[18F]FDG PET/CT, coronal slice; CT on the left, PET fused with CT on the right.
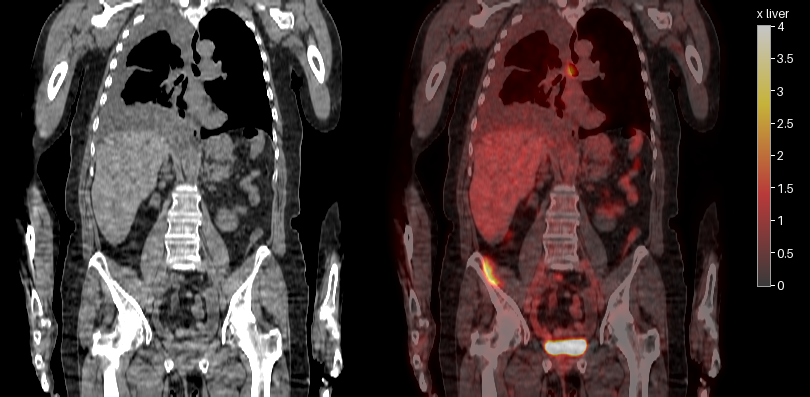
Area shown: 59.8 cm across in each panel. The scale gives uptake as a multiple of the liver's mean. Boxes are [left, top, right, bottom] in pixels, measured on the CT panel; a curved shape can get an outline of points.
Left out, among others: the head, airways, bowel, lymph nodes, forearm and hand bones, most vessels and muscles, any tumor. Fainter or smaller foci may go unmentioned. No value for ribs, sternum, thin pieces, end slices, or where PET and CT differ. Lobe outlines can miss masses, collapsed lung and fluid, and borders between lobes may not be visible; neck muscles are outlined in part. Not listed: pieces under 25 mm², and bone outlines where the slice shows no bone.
The plane lies in the middle of the trunk.
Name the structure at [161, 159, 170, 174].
Right adrenal.
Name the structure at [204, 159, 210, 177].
Left adrenal.
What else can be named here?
Right iliac vein: [157, 259, 165, 274]
Stomach with its contents: [204, 134, 232, 158]; about 0.7 x liver
Right gluteus medius: [78, 269, 99, 337]; about 0.3 x liver
Heart muscle: [203, 109, 226, 127]
Left gluteus minimus: [250, 284, 268, 327]; about 0.3 x liver
Left femur: [230, 319, 281, 396]; about 0.2 x liver
Lower lobe of the left lung: [201, 94, 271, 137]; about 0.2 x liver
Liver: [91, 128, 169, 246]; mean uptake on this slice 1.1 times the whole liver's mean
Right gluteus minimus: [99, 281, 115, 330]; about 0.4 x liver
Pancreas: [212, 166, 230, 180]; about 0.5 x liver
Right humerus: [48, 63, 66, 99]; about 0.3 x liver
Right iliac artery: outline 157,275 164,275 164,280 159,281 156,290 154,291 153,299 149,299 149,294 152,290
Left iliac artery: [207, 266, 218, 287]
Left iliac vein: [198, 259, 208, 271]
Left humerus: [308, 47, 323, 83]; about 0.2 x liver
Left ribs: [246, 22, 254, 30] and [256, 38, 260, 43] and [261, 53, 265, 62] and [263, 72, 268, 80] and [267, 88, 271, 99] and [272, 109, 276, 121] and [273, 131, 276, 140] and [275, 150, 278, 158] and [273, 172, 276, 180]
Sacrum: [173, 263, 194, 268]
Right iliopsoas muscle: outline 165,200 167,200 167,208 159,268 153,278 147,299 141,308 130,294 123,290 116,280 113,280 109,263 117,263 118,266 125,266 131,272 135,272 136,275 141,274 143,247 153,225 157,221 157,216 160,215 and [120, 359, 124, 368]; about 0.3 x liver away from the focus
Left atrium: [185, 84, 207, 115]
Bladder: [164, 344, 207, 355]; peak above the display maximum of 4 x liver
Upper lobe of the left lung: [200, 9, 265, 108]; about 0.2 x liver
Left iliopsoas muscle: outline 203,206 205,206 205,212 210,224 219,234 220,240 224,244 227,259 226,274 232,275 238,266 244,262 244,259 250,259 252,263 251,271 242,281 241,287 232,296 226,296 225,293 222,293 208,262 201,230 204,218; about 0.2 x liver
Upper lobe of the right lung: [151, 41, 178, 80] and [147, 78, 152, 80]
Right external iliac vein: [146, 300, 151, 312]
Pulmonary artery: [201, 63, 213, 71]; about 0.6 x liver
Right scapula: outline 100,0 108,3 109,6 129,3 130,0 140,0 140,2 135,2 134,5 127,5 126,8 119,8 118,12 114,12 111,18 108,19 105,27 94,27 91,19 93,16 101,16 104,12 104,3 100,2; about 0.3 x liver
Left external iliac vein: [220, 294, 224, 308]
Right ischiopubic ramus: [165, 359, 172, 371]
Left gluteus medius: [258, 256, 286, 324]; about 0.2 x liver
Left ischiopubic ramus: [198, 359, 208, 371]
Left scapula: [269, 9, 293, 27] and [259, 6, 262, 8]; about 0.3 x liver
Vertebrae (parts of six levels): [171, 0, 188, 5] and outline 201,0 218,0 218,2 208,2 207,5 203,6 204,12 186,12 186,9 198,9 201,5 and [187, 13, 201, 24] and [179, 184, 195, 190] and [169, 194, 200, 215] and [165, 219, 200, 240] and [165, 241, 199, 262]; about 0.5 x liver
Middle lobe of the right lung: [124, 81, 134, 99]
Right iliac bone and acetabulum: outline 94,253 101,253 104,256 107,271 112,280 116,281 119,287 126,291 139,306 140,312 151,331 149,343 146,343 146,334 140,327 134,327 133,324 121,324 119,321 119,309 114,302 108,284 97,269 93,265 89,265 91,256; about 0.5 x liver
Right femur: [92, 319, 142, 396]; about 0.3 x liver
Right ribs: [134, 16, 142, 24] and [123, 31, 127, 37] and [116, 44, 120, 52] and [111, 59, 115, 68] and [105, 78, 110, 87] and [100, 94, 105, 105] and [93, 116, 97, 130] and [91, 144, 93, 155]
Left iliac bone and acetabulum: outline 260,247 267,247 269,255 262,259 260,268 252,281 249,308 254,321 250,321 249,324 248,321 239,321 233,327 228,327 224,334 224,343 222,343 222,325 228,315 233,294 242,287 244,281 253,271 255,256; about 0.3 x liver
Aorta: [182, 141, 199, 177] and [198, 41, 214, 55]; about 0.8 x liver
Left kidney: [217, 206, 238, 230]
A focus of increased uptake lies at the edge of the right iliopsoas muscle, at [105, 259, 120, 283]; up to 3.6 x liver. Focal uptake in the chest, near the midline, at [187, 63, 197, 77]: up to 2.4 x liver.